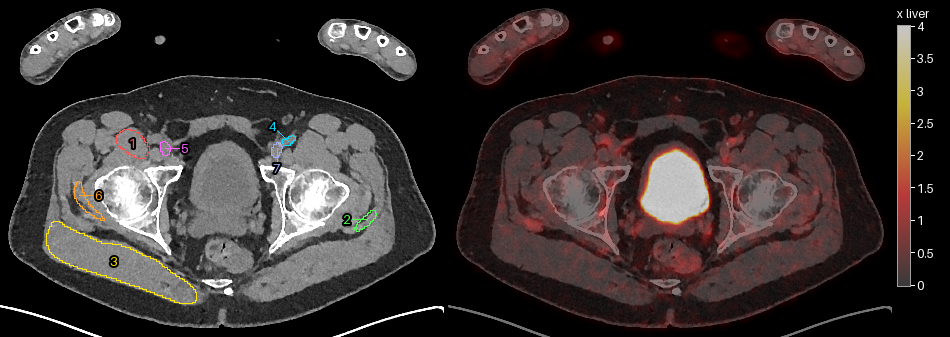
PET/CT with FDG, axial slice; left: CT; right: fused PET/CT.
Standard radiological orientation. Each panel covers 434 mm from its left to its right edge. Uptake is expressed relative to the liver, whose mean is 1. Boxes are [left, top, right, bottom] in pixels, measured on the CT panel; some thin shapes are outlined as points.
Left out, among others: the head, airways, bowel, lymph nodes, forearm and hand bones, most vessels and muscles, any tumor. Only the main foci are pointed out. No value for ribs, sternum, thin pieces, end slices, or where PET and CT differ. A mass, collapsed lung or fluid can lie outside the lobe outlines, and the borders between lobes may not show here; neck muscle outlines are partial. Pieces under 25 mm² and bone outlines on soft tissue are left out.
The slice passes through the pelvis.
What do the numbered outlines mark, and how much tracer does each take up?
1: right iliopsoas, mean uptake 0.2 times the liver's
2: left gluteus medius
3: right gluteus maximus, mean uptake 0.2 times the liver's
4: left external iliac or femoral artery
5: right external iliac or femoral vein
6: right gluteus minimus
7: left external iliac or femoral vein
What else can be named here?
Urinary bladder: [191, 141, 257, 214]; peak above 4 times the liver's mean, the top of the scale
Right external iliac or femoral artery: [148, 135, 159, 143]
Left gluteus maximus: outline 385,218 389,219 392,229 389,245 366,262 334,272 279,297 257,300 246,292 248,284 282,259 323,244 355,238; mean uptake 0.2 times the liver's
Right gluteus medius: [56, 159, 81, 223]; mean uptake 0.3 times the liver's
Left iliopsoas: [285, 132, 329, 166]; mean uptake 0.2 times the liver's
Left acetabulum, superior pubic ramus and ischium: outline 260,165 294,171 293,182 285,192 286,205 301,214 323,220 322,225 292,237 271,253 270,246 280,236 283,221 275,188 261,177; mean uptake 0.3 times the liver's
Right acetabulum, superior pubic ramus and ischium: outline 178,165 183,166 179,179 168,184 157,218 160,236 167,244 166,251 151,237 120,225 115,217 137,214 147,208 157,194 145,169; mean uptake 0.5 times the liver's
Sacrum: [204, 280, 231, 294]
Left femur: [290, 169, 351, 220]; mean uptake 0.2 times the liver's
Right femur: [94, 166, 151, 219]; mean uptake 0.2 times the liver's